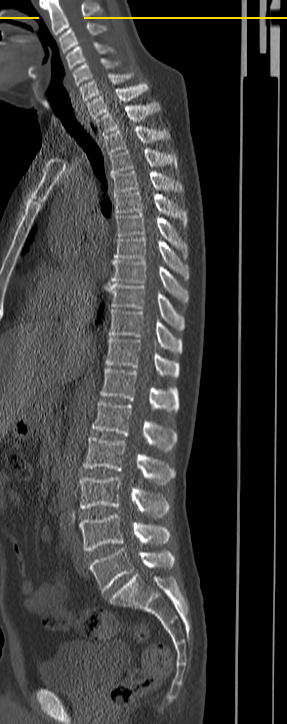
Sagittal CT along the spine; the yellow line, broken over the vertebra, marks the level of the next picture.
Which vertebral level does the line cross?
Level: C2.
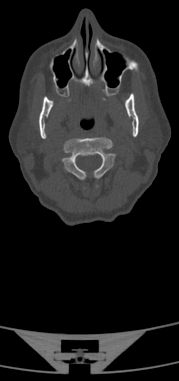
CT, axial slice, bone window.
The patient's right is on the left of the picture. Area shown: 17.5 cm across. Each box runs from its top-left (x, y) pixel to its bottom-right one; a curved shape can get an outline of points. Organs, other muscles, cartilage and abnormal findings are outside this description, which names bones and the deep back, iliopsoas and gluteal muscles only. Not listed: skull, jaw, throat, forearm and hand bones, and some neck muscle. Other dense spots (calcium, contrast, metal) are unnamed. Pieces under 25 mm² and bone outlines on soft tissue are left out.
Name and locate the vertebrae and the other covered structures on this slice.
C2 vertebra: (62, 137) to (115, 178)